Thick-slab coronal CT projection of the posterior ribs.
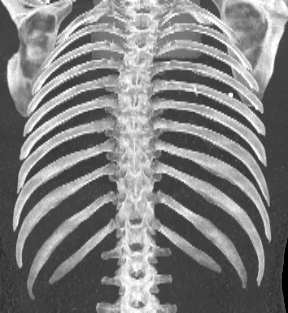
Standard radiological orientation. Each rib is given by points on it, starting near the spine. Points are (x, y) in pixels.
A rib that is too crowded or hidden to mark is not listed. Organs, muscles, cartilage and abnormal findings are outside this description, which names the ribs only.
Right 1st rib: (114, 5)
Left 1st rib: (172, 3) (194, 15)
Right 2nd rib: (114, 14) (71, 27)
Left 2nd rib: (172, 13) (213, 19)
Right 3rd rib: (113, 30) (70, 38)
Left 3rd rib: (171, 29) (192, 27) (213, 33)
Right 4th rib: (111, 46) (91, 47) (69, 55)
Left 4th rib: (170, 45) (191, 45) (211, 51)
Right 5th rib: (110, 62) (89, 66) (66, 75)
Left 5th rib: (168, 66) (188, 66) (209, 71)
Right 6th rib: (107, 81) (85, 87) (64, 96)
Left 6th rib: (165, 85) (186, 87) (206, 90)
Right 7th rib: (105, 101) (83, 107) (62, 117)
Left 7th rib: (163, 103) (183, 106) (204, 111)
Right 8th rib: (104, 124) (83, 129) (62, 137)
Left 8th rib: (162, 124) (183, 127) (204, 133)
Right 9th rib: (104, 147) (84, 155) (63, 163)
Left 9th rib: (163, 146) (184, 153) (205, 161)
Right 10th rib: (105, 170) (85, 180) (64, 192)
Left 10th rib: (163, 168) (185, 178) (206, 190)
Right 11th rib: (106, 198) (85, 213) (65, 229)
Left 11th rib: (164, 199) (185, 213) (206, 228)
Right 12th rib: (106, 229) (86, 247) (66, 266)
Left 12th rib: (165, 231) (186, 246) (208, 261)